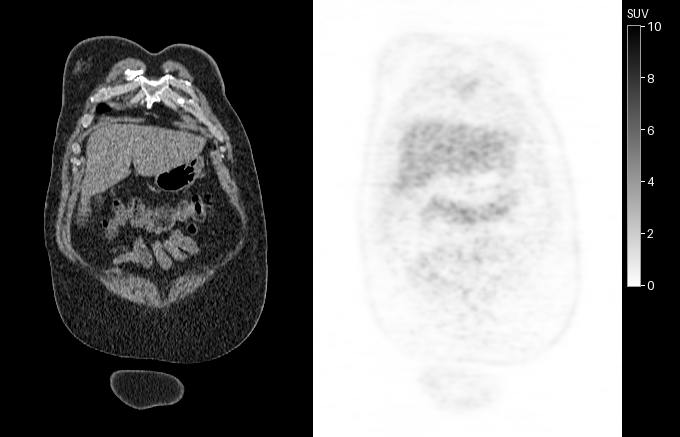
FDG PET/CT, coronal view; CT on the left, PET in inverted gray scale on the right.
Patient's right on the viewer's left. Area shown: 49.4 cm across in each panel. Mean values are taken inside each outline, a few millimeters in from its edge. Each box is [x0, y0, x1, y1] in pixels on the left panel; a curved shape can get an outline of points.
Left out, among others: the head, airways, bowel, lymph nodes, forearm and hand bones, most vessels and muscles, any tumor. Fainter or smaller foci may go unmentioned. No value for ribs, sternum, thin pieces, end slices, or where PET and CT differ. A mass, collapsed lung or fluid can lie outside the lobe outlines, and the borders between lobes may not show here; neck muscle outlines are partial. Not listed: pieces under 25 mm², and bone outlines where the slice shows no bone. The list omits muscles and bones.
The plane lies in the front part of the trunk.
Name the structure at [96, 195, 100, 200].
Gallbladder.
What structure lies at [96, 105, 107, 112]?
Middle lobe of the right lung.
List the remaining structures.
Liver: [77, 120, 204, 215]; mean SUV 2.5
Stomach with its contents: [154, 156, 203, 190]; mean SUV 0.9, well below the liver